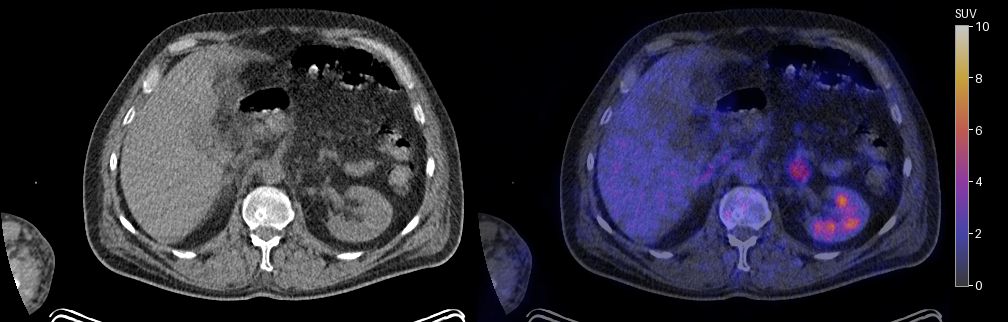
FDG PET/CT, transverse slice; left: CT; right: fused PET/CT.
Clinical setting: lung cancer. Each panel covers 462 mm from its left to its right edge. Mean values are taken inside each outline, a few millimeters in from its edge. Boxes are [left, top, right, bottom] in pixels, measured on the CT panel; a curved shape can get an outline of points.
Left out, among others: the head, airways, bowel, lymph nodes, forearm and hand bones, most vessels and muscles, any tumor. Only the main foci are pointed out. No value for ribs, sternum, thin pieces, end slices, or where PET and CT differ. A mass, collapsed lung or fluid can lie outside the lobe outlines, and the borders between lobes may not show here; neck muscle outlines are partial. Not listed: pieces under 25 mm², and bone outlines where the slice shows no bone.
Abdominal level.
Right adrenal at [220, 165, 236, 186]. Gallbladder: [194, 130, 205, 146]. The left kidney is at [328, 185, 391, 241], mean SUV 3.5, well above the liver. Liver [120, 44, 262, 241] and [223, 78, 230, 87]: mean SUV 1.7. Pancreas [249, 113, 291, 137]: mean SUV 1.0, below the liver. Stomach with its contents: [269, 90, 288, 109]. The aorta is at [260, 159, 284, 183], mean SUV 1.5, similar to the liver. IVC: [231, 152, 251, 164]. The left paraspinal muscles are at [274, 245, 345, 286], mean SUV 0.9. The right paraspinal muscles are at [180, 245, 257, 285], mean SUV 0.7. Left psoas muscle at [295, 210, 302, 231]. Right psoas muscle at [229, 209, 240, 231]. The vertebra is at [242, 188, 294, 228] and [252, 237, 278, 269], mean SUV 2.0. Right ribs: [144, 82, 150, 91] and [124, 107, 134, 123] and [111, 153, 116, 168] and [120, 216, 133, 231] and [172, 250, 194, 257]. Left ribs: [414, 105, 424, 121] and [426, 158, 433, 174] and [403, 216, 417, 232] and [338, 252, 360, 258].
On PET there is increased uptake at [338, 221, 358, 233], [359, 194, 370, 207] and [366, 213, 382, 230], in or next to the left kidney (highest among them: SUV up to 7.3 here).
There is also increased uptake at [314, 164, 330, 177] (SUV up to 5.6 here).